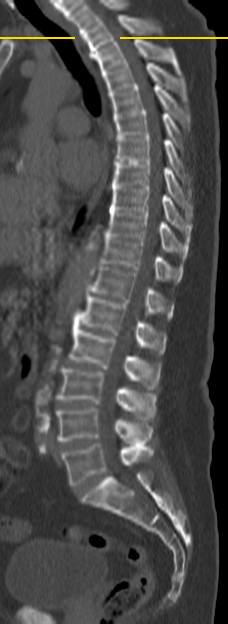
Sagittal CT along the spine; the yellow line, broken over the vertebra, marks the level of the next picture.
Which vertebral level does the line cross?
The line crosses the T2 vertebral body.
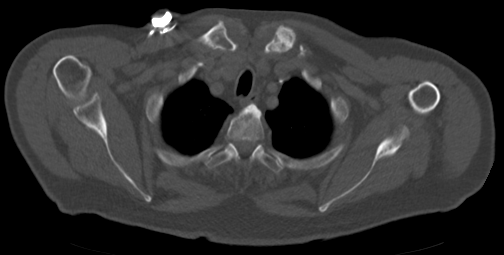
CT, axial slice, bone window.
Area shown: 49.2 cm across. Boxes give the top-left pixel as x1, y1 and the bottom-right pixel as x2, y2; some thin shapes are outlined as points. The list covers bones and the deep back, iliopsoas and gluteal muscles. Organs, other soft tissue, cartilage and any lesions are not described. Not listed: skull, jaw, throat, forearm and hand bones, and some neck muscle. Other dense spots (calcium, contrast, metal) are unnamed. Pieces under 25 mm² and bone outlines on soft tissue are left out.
| Structure | Location |
|---|---|
| part of T1 | x1=248 y1=104 x2=257 y2=109 |
| T2 vertebra | x1=228 y1=107 x2=263 y2=140 |
| part of T3 | x1=206 y1=144 x2=239 y2=167 and x1=252 y1=145 x2=282 y2=172 |
| left 1st rib | x1=301 y1=71 x2=320 y2=89 |
| left 2nd rib | x1=331 y1=97 x2=347 y2=123 |
| left 3rd rib | outline 340,145 342,147 339,152 330,161 307,169 284,165 269,151 294,161 307,161 |
| right 1st rib | x1=178 y1=62 x2=202 y2=83 |
| right 2nd rib | x1=146 y1=94 x2=162 y2=123 |
| right 3rd rib | outline 218,146 220,147 206,160 192,161 182,166 166,163 158,155 157,150 177,154 181,158 193,158 203,151 |
| left clavicle | x1=265 y1=26 x2=295 y2=52 |
| right clavicle | x1=195 y1=21 x2=236 y2=50 |
| left humerus | x1=408 y1=80 x2=439 y2=114 |
| right humerus | x1=53 y1=55 x2=91 y2=105 |
| left scapula | outline 401,124 408,135 396,151 378,159 356,187 321,211 320,206 364,176 379,143 |
| right scapula | outline 95,92 106,120 110,152 138,188 150,197 148,201 115,165 104,141 73,112 74,106 |
| left deep back muscles | x1=248 y1=165 x2=279 y2=193 |
| right deep back muscles | x1=201 y1=162 x2=237 y2=192 |